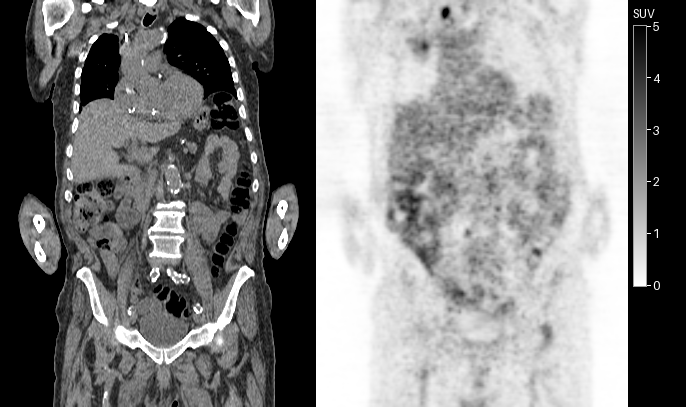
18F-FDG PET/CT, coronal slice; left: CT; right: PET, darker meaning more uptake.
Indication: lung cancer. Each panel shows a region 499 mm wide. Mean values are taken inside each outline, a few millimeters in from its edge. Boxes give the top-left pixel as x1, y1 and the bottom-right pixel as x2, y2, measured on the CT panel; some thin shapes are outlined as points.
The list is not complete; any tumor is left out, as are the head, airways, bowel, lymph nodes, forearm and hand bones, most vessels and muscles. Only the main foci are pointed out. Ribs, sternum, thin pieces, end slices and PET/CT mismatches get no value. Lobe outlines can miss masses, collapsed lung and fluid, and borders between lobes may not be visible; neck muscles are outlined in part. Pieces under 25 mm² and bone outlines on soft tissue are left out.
The plane lies in the middle of the trunk.
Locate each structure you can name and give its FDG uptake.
Bladder, x1=140 y1=313 x2=187 y2=346, SUV up to 1.9 here. Liver x1=71 y1=99 x2=180 y2=183 and x1=140 y1=148 x2=157 y2=158: mean SUV 2.2. Lower lobe of the left lung: x1=223 y1=86 x2=236 y2=98. The middle lobe of the right lung is at x1=80 y1=77 x2=117 y2=106, mean SUV 0.6. The upper lobe of the left lung is at x1=164 y1=19 x2=232 y2=97, mean SUV 0.6. The upper lobe of the right lung is at x1=80 y1=34 x2=119 y2=82, mean SUV 0.8 outside the focus. The pancreas is at x1=186 y1=143 x2=196 y2=153 and x1=140 y1=182 x2=144 y2=188. The stomach with its contents is at x1=193 y1=107 x2=208 y2=130, mean SUV 1.9. The heart muscle is at outline 175,71 189,75 197,83 201,84 203,97 195,112 178,119 167,119 158,115 153,106 153,101 167,113 182,113 190,108 196,97 194,86 187,80 177,78 176,80 162,83 166,75, mean SUV 2.1. Right atrium, x1=113 y1=79 x2=150 y2=112, mean SUV 1.9. Left ventricle, x1=152 y1=79 x2=195 y2=112, mean SUV 2.2. Right ventricle: x1=134 y1=105 x2=157 y2=117. Aorta, x1=121 y1=30 x2=164 y2=95 and x1=164 y1=163 x2=180 y2=192, mean SUV 2.1. Left iliac artery x1=167 y1=266 x2=189 y2=282 and x1=194 y1=304 x2=201 y2=312: mean SUV 1.9. Right iliac artery x1=150 y1=266 x2=158 y2=280 and x1=127 y1=306 x2=134 y2=314: mean SUV 1.9. The left external iliac or femoral vein is at x1=192 y1=311 x2=199 y2=322. The left iliac vein is at x1=157 y1=263 x2=163 y2=269. Right external iliac or femoral vein: x1=129 y1=311 x2=135 y2=323. The right iliac vein is at x1=149 y1=259 x2=154 y2=265. IVC: x1=145 y1=171 x2=154 y2=196. Portal or splenic vein: x1=127 y1=144 x2=142 y2=158 and x1=183 y1=148 x2=187 y2=153. Pulmonary artery, x1=144 y1=53 x2=159 y2=70, mean SUV 2.0. The left gluteus medius is at x1=246 y1=287 x2=255 y2=323, mean SUV 0.6. Right gluteus medius at x1=74 y1=302 x2=76 y2=307. Left gluteus minimus x1=235 y1=287 x2=248 y2=329: mean SUV 0.7. Right gluteus minimus, x1=79 y1=285 x2=89 y2=320, mean SUV 0.7. Left iliopsoas muscle outline 190,236 201,248 213,293 217,293 222,289 235,272 234,286 220,312 213,320 204,320 202,318 204,314 202,296 197,290 186,262 185,246 and x1=219 y1=341 x2=236 y2=368: mean SUV 0.9. Right iliopsoas muscle, x1=94 y1=266 x2=128 y2=325 and x1=96 y1=347 x2=109 y2=368, mean SUV 0.8. Left iliac bone, acetabulum and pubis outline 244,264 252,270 253,275 250,275 241,283 229,322 224,325 218,325 206,344 200,344 194,348 186,346 170,363 166,363 164,355 166,347 170,347 180,341 190,330 199,328 202,324 215,323 218,320 235,286 235,278: mean SUV 1.2. The right acetabulum and pubis are at outline 117,326 123,326 127,330 137,330 143,339 154,347 158,347 162,356 160,363 152,359 139,346 131,348 128,344 120,342 115,333, mean SUV 1.2. The right iliac bone is at outline 82,266 89,268 95,285 98,303 106,317 106,325 99,322 94,316 89,291 84,281 77,277 77,270, mean SUV 1.0. The right clavicle is at x1=91 y1=0 x2=103 y2=5. The left femur is at x1=215 y1=334 x2=223 y2=344. Left humerus, x1=227 y1=0 x2=258 y2=25, mean SUV 0.5. The right humerus is at x1=42 y1=0 x2=73 y2=35, mean SUV 0.7. Left scapula at x1=211 y1=0 x2=218 y2=3. The right scapula is at x1=82 y1=4 x2=90 y2=12. The vertebrae (parts of four levels) are at x1=139 y1=0 x2=156 y2=5 and x1=157 y1=203 x2=171 y2=207 and x1=151 y1=212 x2=182 y2=232 and x1=150 y1=236 x2=182 y2=256, mean SUV 1.6. Right ribs at x1=108 y1=23 x2=117 y2=27 and x1=89 y1=36 x2=96 y2=42 and x1=80 y1=53 x2=86 y2=61 and x1=75 y1=68 x2=81 y2=78 and x1=75 y1=84 x2=79 y2=95 and x1=74 y1=101 x2=78 y2=113 and x1=72 y1=118 x2=76 y2=132 and x1=66 y1=146 x2=71 y2=157 and x1=66 y1=169 x2=71 y2=179 and x1=65 y1=189 x2=70 y2=200. Left ribs at x1=185 y1=15 x2=198 y2=20 and x1=207 y1=26 x2=215 y2=33 and x1=219 y1=41 x2=227 y2=50 and x1=229 y1=58 x2=234 y2=67 and x1=232 y1=73 x2=237 y2=82 and x1=237 y1=88 x2=242 y2=100 and x1=239 y1=105 x2=245 y2=117 and x1=244 y1=128 x2=250 y2=140 and x1=251 y1=152 x2=256 y2=162 and x1=252 y1=180 x2=257 y2=190.
Focal uptake in the lower neck or upper chest, right of the midline, at x1=125 y1=8 x2=133 y2=18: peak above the display maximum of SUV 5. Focal uptake at the edge of the upper lobe of the right lung, at x1=104 y1=41 x2=111 y2=50: SUV up to 4.1 here.
Further areas of uptake in the abdomen or pelvis: x1=93 y1=195 x2=101 y2=202 and x1=94 y1=208 x2=99 y2=213; brightest of these: SUV up to 4.5 here.